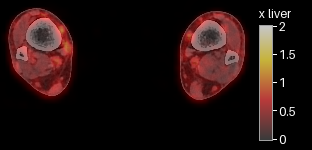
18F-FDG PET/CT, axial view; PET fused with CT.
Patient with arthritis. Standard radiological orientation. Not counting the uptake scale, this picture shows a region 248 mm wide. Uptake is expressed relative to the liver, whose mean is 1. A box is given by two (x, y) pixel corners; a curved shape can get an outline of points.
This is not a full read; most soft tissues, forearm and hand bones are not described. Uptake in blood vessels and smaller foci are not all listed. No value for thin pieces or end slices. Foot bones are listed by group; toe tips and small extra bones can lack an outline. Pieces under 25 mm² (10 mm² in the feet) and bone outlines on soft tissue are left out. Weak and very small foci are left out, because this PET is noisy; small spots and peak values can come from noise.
Lower legs.
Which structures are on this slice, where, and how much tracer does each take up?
| Structure | Location | Uptake |
|---|---|---|
| left fibula | (225, 50)-(239, 64) | - |
| right fibula | (16, 46)-(27, 60) | - |
| left tibia | (192, 19)-(227, 51) | mean uptake 0.1 times the liver's |
| right tibia | (25, 18)-(61, 51) | mean uptake 0.1 times the liver's |